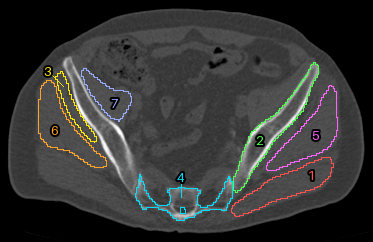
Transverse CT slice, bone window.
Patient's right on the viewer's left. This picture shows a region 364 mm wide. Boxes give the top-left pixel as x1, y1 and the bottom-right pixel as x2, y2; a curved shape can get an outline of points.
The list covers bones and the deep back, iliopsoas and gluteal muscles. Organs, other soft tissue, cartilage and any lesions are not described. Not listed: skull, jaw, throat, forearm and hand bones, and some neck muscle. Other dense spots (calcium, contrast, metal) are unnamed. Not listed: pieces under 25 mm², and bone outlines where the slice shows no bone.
The slice passes through the pelvis.
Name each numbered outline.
1: left gluteus maximus
2: left iliac bone
3: right gluteus minimus
4: sacrum
5: left gluteus medius
6: right gluteus medius
7: right iliopsoas muscle
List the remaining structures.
Right iliac bone: outline 67,56 94,103 123,133 137,174 137,183 132,190 124,186 95,131 79,114 72,84 63,66
Right gluteus maximus: outline 38,147 63,154 119,188 133,199 139,213 127,215 99,199 50,181 38,164
Left gluteus minimus: outline 317,77 323,77 328,85 316,110 296,132 287,138 278,138 303,112
Left iliopsoas muscle: x1=243 y1=68 x2=305 y2=122